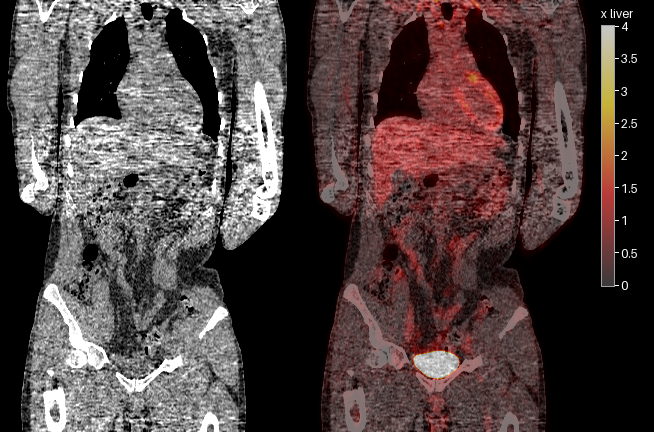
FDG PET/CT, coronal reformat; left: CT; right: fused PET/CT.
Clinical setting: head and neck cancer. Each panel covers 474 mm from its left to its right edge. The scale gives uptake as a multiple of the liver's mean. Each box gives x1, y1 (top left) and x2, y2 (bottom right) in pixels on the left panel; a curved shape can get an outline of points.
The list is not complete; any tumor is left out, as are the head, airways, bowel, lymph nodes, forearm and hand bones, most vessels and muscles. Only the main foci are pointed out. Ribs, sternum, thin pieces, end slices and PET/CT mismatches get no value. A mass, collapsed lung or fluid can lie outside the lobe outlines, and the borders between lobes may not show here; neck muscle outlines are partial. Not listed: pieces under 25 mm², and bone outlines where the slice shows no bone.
The plane lies in the front part of the trunk.
Structures:
Bladder: x1=120 y1=363 x2=153 y2=375; peak above the display maximum of 4 x liver
Gallbladder: x1=95 y1=180 x2=103 y2=186
Liver: x1=71 y1=119 x2=200 y2=213; here 1.0 times the whole liver's mean
Lower lobe of the right lung: x1=74 y1=117 x2=81 y2=126
Middle lobe of the right lung: x1=77 y1=73 x2=121 y2=119; about 0.2 x liver
Upper lobe of the left lung: x1=165 y1=10 x2=219 y2=140; about 0.2 x liver
Upper lobe of the right lung: x1=84 y1=21 x2=128 y2=74; about 0.2 x liver
Pancreas: x1=136 y1=186 x2=146 y2=192
Stomach with its contents: x1=143 y1=157 x2=193 y2=192 and x1=137 y1=180 x2=141 y2=186; about 0.6 x liver
Heart muscle: outline 168,76 179,76 186,79 197,92 197,96 202,103 202,122 193,131 181,131 178,128 174,128 156,106 154,91 160,95 172,118 186,129 194,126 198,121 198,105 192,92 183,81 165,80; about 1.2 x liver
Right atrium: x1=116 y1=69 x2=144 y2=113; about 0.8 x liver
Left ventricle: x1=154 y1=79 x2=197 y2=128; about 0.9 x liver
Right ventricle: x1=128 y1=88 x2=173 y2=129; about 0.8 x liver
Aorta: x1=137 y1=37 x2=160 y2=85; about 0.8 x liver
Left external iliac artery: x1=165 y1=332 x2=169 y2=340
Right iliac artery: x1=106 y1=312 x2=111 y2=323
Left external iliac or femoral vein: x1=161 y1=340 x2=170 y2=356; about 0.8 x liver
Right external iliac vein: x1=104 y1=324 x2=110 y2=342
Pulmonary artery: x1=156 y1=51 x2=173 y2=71; about 0.8 x liver
Left gluteus medius: x1=215 y1=332 x2=232 y2=356; about 0.2 x liver
Right gluteus medius: x1=31 y1=312 x2=51 y2=368; about 0.3 x liver
Left gluteus minimus: x1=217 y1=321 x2=220 y2=326
Right gluteus minimus: x1=49 y1=306 x2=64 y2=346; about 0.2 x liver
Left iliopsoas muscle: x1=170 y1=310 x2=213 y2=399; about 0.2 x liver
Right iliopsoas muscle: x1=63 y1=286 x2=107 y2=342 and x1=66 y1=379 x2=75 y2=394; about 0.2 x liver
Left pubis: outline 175,357 180,357 180,365 170,371 163,369 157,373 144,389 135,390 135,381 137,379 142,379 152,373 161,365 163,360 172,360; about 0.6 x liver
Left iliac bone: outline 217,308 225,309 226,315 220,318 213,327 206,330 202,336 200,336 201,332 212,320 212,316; about 0.5 x liver
Right iliac bone, acetabulum and superior pubic ramus: outline 49,284 56,286 60,298 80,329 82,339 87,343 100,347 104,351 109,364 102,367 94,367 88,364 87,357 83,352 72,346 69,339 69,327 59,309 48,299 43,298 45,288; about 0.4 x liver
Right pubis: x1=115 y1=370 x2=134 y2=390; about 0.7 x liver
Left femur: x1=200 y1=411 x2=217 y2=431; about 0.2 x liver
Right femur: x1=43 y1=388 x2=65 y2=431 and x1=67 y1=349 x2=86 y2=368 and x1=47 y1=370 x2=52 y2=375; about 0.3 x liver
Left humerus: x1=254 y1=79 x2=277 y2=198 and x1=235 y1=0 x2=260 y2=14; about 0.1 x liver
Right humerus: outline 31,133 33,135 34,157 47,180 46,188 38,189 36,192 34,192 36,179 31,159 and x1=35 y1=0 x2=59 y2=22; about 0.2 x liver
Right ribs: x1=105 y1=13 x2=114 y2=24 and x1=88 y1=41 x2=91 y2=47 and x1=79 y1=72 x2=81 y2=80 and x1=73 y1=95 x2=77 y2=103 and x1=71 y1=117 x2=72 y2=126 and x1=65 y1=135 x2=69 y2=145 and x1=68 y1=164 x2=70 y2=176 and x1=66 y1=193 x2=69 y2=201
Left ribs: x1=183 y1=12 x2=192 y2=22 and x1=204 y1=35 x2=206 y2=44 and x1=213 y1=67 x2=216 y2=77 and x1=218 y1=92 x2=220 y2=102 and x1=220 y1=119 x2=223 y2=129 and x1=218 y1=144 x2=221 y2=156 and x1=212 y1=180 x2=214 y2=192
On PET there is increased uptake at x1=113 y1=350 x2=158 y2=378, in or next to the bladder (peak above the display maximum of 4 x liver). The bladder's area of uptake on PET is larger than its outline on the CT.
There is a focus of increased uptake in the lower neck or upper chest, left of the midline (up to 2.1 x liver), at x1=171 y1=0 x2=178 y2=8. There is a focus of increased uptake in the chest, near the midline (up to 1.9 x liver), at x1=139 y1=22 x2=142 y2=27.